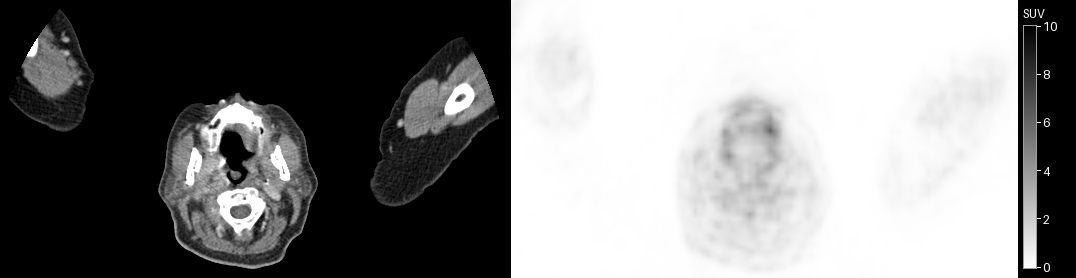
FDG PET/CT, axial view; CT on the left, PET in inverted gray scale on the right.
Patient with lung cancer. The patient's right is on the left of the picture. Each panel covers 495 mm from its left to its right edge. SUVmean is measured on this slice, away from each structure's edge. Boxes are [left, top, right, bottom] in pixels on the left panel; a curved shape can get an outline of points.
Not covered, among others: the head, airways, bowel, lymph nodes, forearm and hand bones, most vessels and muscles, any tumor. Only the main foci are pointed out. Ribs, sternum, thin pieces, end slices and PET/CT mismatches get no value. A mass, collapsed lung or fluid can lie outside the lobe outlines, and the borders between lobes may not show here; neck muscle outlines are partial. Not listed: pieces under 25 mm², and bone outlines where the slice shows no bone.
Level of the upper cervical spine.
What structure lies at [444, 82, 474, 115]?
Left humerus, SUVmean about 0.9.
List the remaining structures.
Cervical vertebra: [217, 189, 264, 234]; SUVmean about 1.9
A focus of increased uptake lies at the level of the upper neck, over 4 cm in front of the spine, at [250, 117, 266, 139]; peak SUV 6.0 in this picture. There is a focus of increased uptake at the level of the upper neck, right of the midline, in front of the spine (peak SUV 4.3 in this picture), at [213, 151, 220, 159].